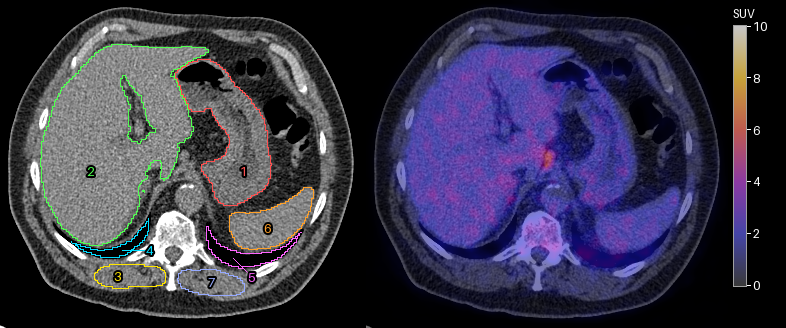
[18F]FDG PET/CT, transverse slice; left: CT; right: fused PET/CT.
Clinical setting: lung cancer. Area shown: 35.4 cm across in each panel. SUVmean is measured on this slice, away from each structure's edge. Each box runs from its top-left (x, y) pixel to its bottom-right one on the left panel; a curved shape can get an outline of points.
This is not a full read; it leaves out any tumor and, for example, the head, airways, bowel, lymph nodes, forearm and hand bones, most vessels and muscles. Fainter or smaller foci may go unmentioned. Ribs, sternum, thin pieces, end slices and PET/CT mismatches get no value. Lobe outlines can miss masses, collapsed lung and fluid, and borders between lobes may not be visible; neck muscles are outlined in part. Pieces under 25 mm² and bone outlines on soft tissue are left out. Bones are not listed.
Lower chest and upper abdomen.
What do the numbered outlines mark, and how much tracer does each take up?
1: stomach, SUVmean 1.9, below the liver
2: liver, SUVmean 2.5
3: right deep back muscles, SUVmean 0.8
4: right lower lobe
5: left lower lobe
6: spleen, SUVmean 2.3, similar to the liver
7: left deep back muscles, SUVmean 0.9
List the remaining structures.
Aorta: (175, 184) to (202, 212); SUVmean 1.9, below the liver
Inferior vena cava: (149, 161) to (160, 168)
Portal and splenic vein: (134, 118) to (144, 135)
There is also increased uptake at (173, 149) to (187, 168) (peak SUV 5.7 in this picture).